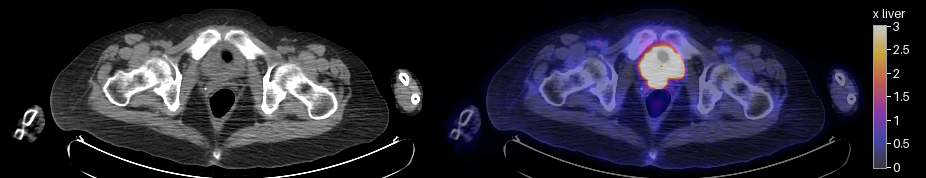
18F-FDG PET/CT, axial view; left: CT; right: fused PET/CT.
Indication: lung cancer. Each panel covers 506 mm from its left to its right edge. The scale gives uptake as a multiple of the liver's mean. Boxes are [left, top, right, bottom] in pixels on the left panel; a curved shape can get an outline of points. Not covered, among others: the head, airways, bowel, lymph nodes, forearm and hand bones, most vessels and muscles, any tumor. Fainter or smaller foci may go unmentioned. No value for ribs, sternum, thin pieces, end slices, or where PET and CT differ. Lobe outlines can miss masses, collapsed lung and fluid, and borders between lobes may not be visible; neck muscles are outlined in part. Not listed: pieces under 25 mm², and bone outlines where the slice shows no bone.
The slice passes through the pelvis.
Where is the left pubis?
At [225, 31, 261, 58].
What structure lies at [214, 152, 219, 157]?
Coccyx or lowest sacrum.
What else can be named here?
Right acetabulum and ischium: [155, 66, 180, 110]; about 0.4 x liver
Bladder: [201, 48, 245, 75]; peak above the display maximum of 3 x liver
Left acetabulum and ischium: [262, 65, 285, 115]; about 0.3 x liver
Right gluteus maximus: outline 98,99 118,109 153,114 176,121 197,133 202,138 202,143 196,144 143,125 113,118 94,107 94,102; about 0.3 x liver
Right iliopsoas muscle: [132, 43, 151, 61]; about 0.3 x liver
Right femoral vein: [162, 42, 168, 45]
Left femur: [274, 64, 337, 119]; about 0.2 x liver
Left femoral vein: [278, 46, 285, 52]
Right pubis: [189, 29, 218, 59]; about 0.8 x liver
Left iliopsoas muscle: [298, 52, 317, 78]; about 0.3 x liver
Right femur: [103, 58, 170, 105]; about 0.3 x liver
Left gluteus maximus: [229, 121, 328, 146]; about 0.3 x liver
Right femoral artery: [155, 41, 162, 45]
On PET there is increased uptake at [203, 45, 248, 88], in or next to the bladder (peak above the display maximum of 3 x liver).